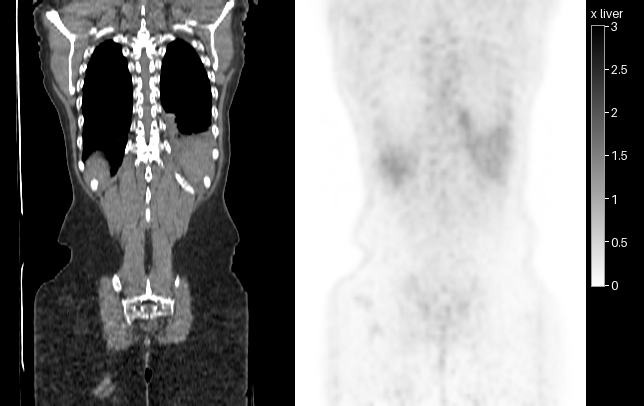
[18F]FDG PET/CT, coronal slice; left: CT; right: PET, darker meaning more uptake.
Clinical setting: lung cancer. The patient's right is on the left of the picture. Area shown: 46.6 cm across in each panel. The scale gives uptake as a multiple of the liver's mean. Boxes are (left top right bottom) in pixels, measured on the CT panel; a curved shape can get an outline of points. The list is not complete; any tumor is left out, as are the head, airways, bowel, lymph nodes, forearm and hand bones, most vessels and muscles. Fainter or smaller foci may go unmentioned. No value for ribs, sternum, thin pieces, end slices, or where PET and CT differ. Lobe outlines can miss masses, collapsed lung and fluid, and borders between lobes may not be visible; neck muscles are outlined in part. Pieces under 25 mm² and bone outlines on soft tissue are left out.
The plane lies in the back part of the trunk.
[{"structure": "liver", "location": "(87 153 108 180)"}, {"structure": "left lower lobe", "location": "(161 41 210 136)", "uptake": "mean uptake 0.4 times the liver's"}, {"structure": "right lower lobe", "location": "(82 59 132 174)", "uptake": "mean uptake 0.4 times the liver's"}, {"structure": "right upper lobe", "location": "(86 41 123 74)", "uptake": "mean uptake 0.3 times the liver's"}, {"structure": "spleen", "location": "(182 144 213 180)", "uptake": "mean uptake 0.9 times the liver's"}, {"structure": "left deep back muscles", "location": "(152 169 190 296) and (146 0 164 33)", "uptake": "mean uptake 0.4 times the liver's"}, {"structure": "right deep back muscles", "location": "(105 162 144 296) and (121 6 140 36)", "uptake": "mean uptake 0.4 times the liver's"}, {"structure": "left gluteus maximus", "location": "(163 287 192 343)", "uptake": "mean uptake 0.3 times the liver's"}, {"structure": "right gluteus maximus", "location": "(99 278 132 349) and (98 384 107 393)", "uptake": "mean uptake 0.3 times the liver's"}, {"structure": "left ilium", "location": "(175 278 179 286)"}, {"structure": "right ilium", "location": "(112 275 120 289)"}, {"structure": "sacrum and coccyx", "location": "(122 281 173 321)", "uptake": "mean uptake 0.5 times the liver's"}, {"structure": "left scapula", "location": "outline 226,3 232,3 231,8 228,9 225,18 223,18 222,21 219,22 215,30 213,31 213,49 215,50 217,59 217,68 213,68 213,62 215,61 215,59 211,46 209,28 192,27 192,25 188,24 188,22 198,22 199,25 214,25 217,19 220,18 221,12 225,8"}, {"structure": "right scapula", "location": "outline 47,12 57,12 59,21 71,34 82,34 83,31 88,34 94,28 95,33 93,36 75,37 70,62 74,93 70,93 69,83 70,41 56,27 54,22 47,18", "uptake": "mean uptake 0.5 times the liver's"}, {"structure": "vertebrae (parts of 14 levels)", "location": "(141 6 144 15) and (141 19 144 27) and (138 28 149 40) and (125 34 161 49) and (130 47 140 58) and (146 47 157 58) and (136 62 139 71) and (150 62 153 71) and (137 78 141 93) and (150 78 154 93) and (138 94 142 105) and (150 94 154 102) and (139 106 142 118) and (151 106 155 118) and (136 122 143 140) and (151 122 158 140) and (132 137 162 161) and (135 159 138 168) and (158 159 162 168) and (145 166 151 180) and (146 187 149 202) and (146 209 149 221)"}, {"structure": "right ribs", "location": "(97 28 112 36) and (114 34 124 43) and (84 47 93 58) and (123 50 129 55) and (129 62 134 71) and (80 66 85 74) and (132 75 136 83) and (77 81 83 90) and (133 91 138 99) and (76 97 81 108) and (133 103 137 111) and (78 116 83 127) and (130 122 135 130) and (78 137 81 149) and (125 141 131 152) and (78 159 83 171) and (91 178 96 190)"}, {"structure": "left ribs", "location": "(174 25 191 33) and (163 34 173 40) and (193 41 203 49) and (158 47 164 55) and (202 56 209 65) and (154 59 160 68) and (208 72 214 80) and (154 75 159 83) and (212 87 217 99) and (155 87 159 96) and (156 103 160 111) and (212 106 217 118) and (159 122 165 130) and (213 125 217 136) and (163 141 170 152) and (213 150 217 158) and outline 176,175 179,175 180,178 183,178 184,181 187,181 189,186 192,187 193,193 189,193 188,190 185,190 184,186 181,186 181,184 177,180 and (205 178 209 186)"}]